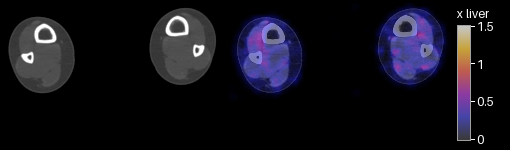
[18F]FDG PET/CT, axial view (bone window); left: CT; right: fused PET/CT.
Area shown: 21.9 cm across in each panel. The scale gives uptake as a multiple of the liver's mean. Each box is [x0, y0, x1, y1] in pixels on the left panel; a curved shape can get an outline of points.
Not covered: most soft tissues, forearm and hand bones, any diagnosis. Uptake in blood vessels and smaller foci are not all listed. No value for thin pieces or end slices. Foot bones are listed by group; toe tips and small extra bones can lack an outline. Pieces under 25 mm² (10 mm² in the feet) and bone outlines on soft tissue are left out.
Lower legs.
[{"structure": "left fibula", "location": "[192, 44, 204, 57]"}, {"structure": "right fibula", "location": "[21, 51, 34, 63]"}, {"structure": "left tibia", "location": "[165, 15, 189, 37]", "uptake": "mean uptake 0.1 times the liver's"}, {"structure": "right tibia", "location": "[33, 23, 56, 44]", "uptake": "mean uptake 0.1 times the liver's"}]